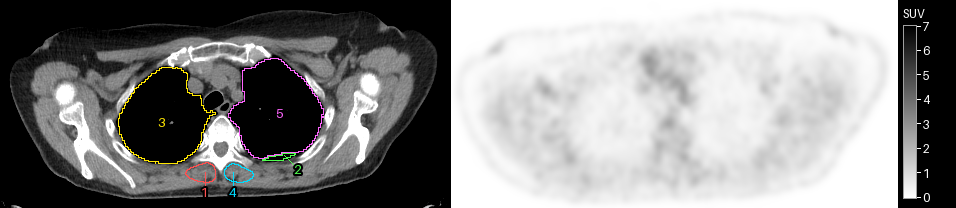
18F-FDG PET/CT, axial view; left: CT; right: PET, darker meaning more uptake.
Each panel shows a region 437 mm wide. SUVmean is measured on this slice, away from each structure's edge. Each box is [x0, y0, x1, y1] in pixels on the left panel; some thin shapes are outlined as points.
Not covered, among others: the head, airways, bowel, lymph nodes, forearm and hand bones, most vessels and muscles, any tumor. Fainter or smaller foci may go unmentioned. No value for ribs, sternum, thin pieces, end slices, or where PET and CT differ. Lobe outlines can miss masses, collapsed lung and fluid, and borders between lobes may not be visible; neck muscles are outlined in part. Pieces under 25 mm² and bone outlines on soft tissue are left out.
Chest.
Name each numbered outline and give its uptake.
1: right paraspinal muscles, mean SUV 1.3
2: lower lobe of the left lung
3: upper lobe of the right lung, mean SUV 0.5
4: left paraspinal muscles, mean SUV 1.3
5: upper lobe of the left lung, mean SUV 0.4
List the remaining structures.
Left humerus: [359, 73, 380, 98]
Right humerus: [54, 82, 76, 108]
Left scapula: outline 358,90 377,102 374,110 360,117 361,125 369,133 364,158 360,162 356,161 359,142 353,135 337,147 347,127 354,93; mean SUV 1.2
Right scapula: outline 76,101 83,106 83,116 97,148 131,182 111,163 91,151 84,155 91,177 83,175 74,148 77,129 59,116 62,108; mean SUV 1.1
Sternum: [190, 42, 247, 61]
Vertebrae (parts of two levels): [209, 116, 234, 136] and outline 211,136 230,136 233,149 249,161 249,166 234,160 227,161 221,168 209,160 193,163 193,158 207,150; mean SUV 1.9
Right ribs: [163, 52, 178, 67] and [116, 86, 133, 111] and [107, 120, 113, 136] and [200, 134, 207, 149] and [114, 143, 134, 161]
Left ribs: [259, 48, 270, 58] and [306, 77, 324, 97] and [325, 109, 332, 127] and [235, 134, 242, 150] and [292, 138, 324, 164]